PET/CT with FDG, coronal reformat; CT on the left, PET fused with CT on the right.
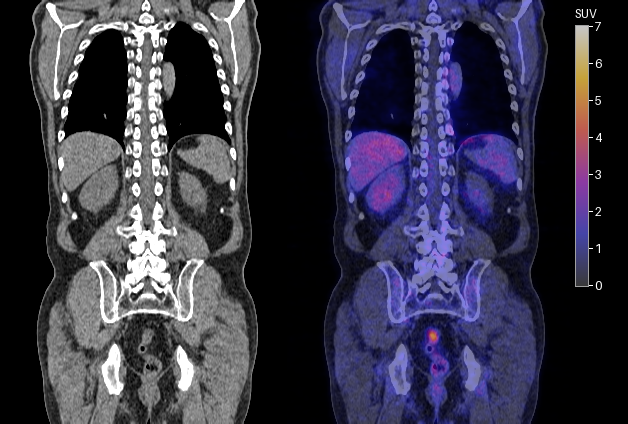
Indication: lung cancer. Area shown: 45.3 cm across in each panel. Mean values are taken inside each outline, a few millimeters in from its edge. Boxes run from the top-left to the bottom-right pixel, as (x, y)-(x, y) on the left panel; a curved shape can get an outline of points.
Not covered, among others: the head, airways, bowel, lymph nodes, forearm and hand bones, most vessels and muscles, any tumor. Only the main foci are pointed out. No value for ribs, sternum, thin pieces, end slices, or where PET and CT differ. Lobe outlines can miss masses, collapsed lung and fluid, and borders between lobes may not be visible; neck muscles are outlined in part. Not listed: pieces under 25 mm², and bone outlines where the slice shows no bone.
The plane lies in the back part of the trunk.
[{"structure": "left kidney", "location": "(179, 173)-(204, 205)"}, {"structure": "right kidney", "location": "(79, 165)-(117, 211)", "uptake": "SUVmean about 2.1"}, {"structure": "liver", "location": "(61, 133)-(120, 190)", "uptake": "SUVmean about 2.3"}, {"structure": "left lower lobe", "location": "(163, 45)-(229, 149)", "uptake": "SUVmean about 0.3"}, {"structure": "right lower lobe", "location": "(65, 54)-(126, 147)", "uptake": "SUVmean about 0.4"}, {"structure": "left upper lobe", "location": "(167, 24)-(212, 61)", "uptake": "SUVmean about 0.2"}, {"structure": "right upper lobe", "location": "(79, 32)-(124, 72)", "uptake": "SUVmean about 0.3"}, {"structure": "spleen", "location": "(177, 135)-(230, 183)", "uptake": "SUVmean about 1.7"}, {"structure": "aorta", "location": "(163, 64)-(175, 97)", "uptake": "SUVmean about 1.6"}, {"structure": "left deep back muscles", "location": "(151, 0)-(170, 20) and (165, 240)-(181, 260)", "uptake": "SUVmean about 0.9"}, {"structure": "right deep back muscles", "location": "(120, 0)-(140, 22) and (118, 255)-(124, 260)", "uptake": "SUVmean about 0.8"}, {"structure": "left gluteus maximus", "location": "(203, 306)-(246, 423)", "uptake": "SUVmean about 0.6"}, {"structure": "right gluteus maximus", "location": "(48, 302)-(86, 423)", "uptake": "SUVmean about 0.6"}, {"structure": "left gluteus medius", "location": "(193, 266)-(221, 327)", "uptake": "SUVmean about 0.6"}, {"structure": "right gluteus medius", "location": "(68, 266)-(98, 333)", "uptake": "SUVmean about 0.7"}, {"structure": "left ilium", "location": "(176, 259)-(201, 320)", "uptake": "SUVmean about 1.4"}, {"structure": "left hip bone", "location": "(177, 347)-(192, 389)", "uptake": "SUVmean about 0.9"}, {"structure": "right ilium", "location": "(90, 261)-(115, 322)", "uptake": "SUVmean about 1.4"}, {"structure": "right hip bone", "location": "(102, 345)-(122, 393)", "uptake": "SUVmean about 1.0"}, {"structure": "sacrum", "location": "(116, 280)-(178, 320) and (151, 281)-(161, 292) and (132, 283)-(143, 292)", "uptake": "SUVmean about 1.1"}, {"structure": "left scapula", "location": "outline (235, 0) (243, 0) (241, 7) (230, 21) (236, 60) (236, 82) (234, 82) (235, 64) (229, 26) (225, 20) (215, 20) (215, 17) (224, 17) (225, 19) (228, 17) (234, 7)", "uptake": "SUVmean about 1.1"}, {"structure": "right scapula", "location": "outline (48, 2) (53, 4) (56, 16) (62, 24) (74, 24) (76, 21) (80, 23) (65, 29) (59, 38) (55, 86) (58, 92) (57, 98) (54, 97) (54, 73) (60, 26) (52, 20) (46, 7)", "uptake": "SUVmean about 0.7"}, {"structure": "vertebrae (parts of 17 levels)", "location": "(142, 0)-(148, 10) and (139, 13)-(152, 23) and (125, 21)-(166, 37) and (151, 36)-(158, 46) and (131, 38)-(143, 46) and (135, 49)-(141, 61) and (152, 53)-(155, 63) and (135, 66)-(140, 76) and (149, 68)-(153, 78) and (134, 83)-(139, 95) and (148, 83)-(153, 95) and (134, 98)-(140, 110) and (148, 98)-(154, 110) and (134, 114)-(139, 123) and (151, 114)-(155, 123) and (151, 126)-(158, 138) and (132, 128)-(139, 138) and (132, 141)-(140, 157) and (151, 141)-(159, 155) and (152, 158)-(159, 175) and (132, 159)-(140, 175) and (132, 182)-(139, 196) and (154, 182)-(162, 194) and (152, 201)-(162, 219) and (128, 203)-(141, 219) and outline (134, 221) (138, 221) (138, 235) (141, 235) (143, 231) (150, 231) (151, 235) (155, 235) (155, 221) (159, 221) (163, 229) (174, 227) (176, 234) (167, 234) (166, 232) (157, 234) (158, 252) (153, 252) (149, 247) (148, 240) (145, 239) (143, 249) (136, 254) (136, 236) (134, 234) (123, 235) (116, 232) (118, 225) (120, 227) (131, 227) and (139, 225)-(140, 232) and (160, 240)-(164, 250) and (129, 242)-(134, 252) and (132, 250)-(164, 271) and (127, 261)-(130, 269) and (127, 266)-(167, 284)", "uptake": "SUVmean about 1.1"}, {"structure": "right ribs", "location": "(89, 23)-(125, 33) and (124, 38)-(131, 44) and (80, 39)-(89, 50) and (127, 51)-(133, 57) and (74, 54)-(83, 65) and (128, 62)-(134, 72) and (69, 71)-(76, 83) and (128, 77)-(133, 87) and (63, 90)-(70, 98) and (127, 94)-(133, 104) and (61, 107)-(67, 117) and (127, 107)-(133, 119) and (124, 126)-(131, 136) and (59, 131)-(64, 140) and (126, 146)-(131, 153) and (59, 158)-(62, 170) and (126, 169)-(130, 175) and (62, 191)-(66, 202) and (73, 212)-(76, 219)"}, {"structure": "left ribs", "location": "(165, 23)-(175, 29) and (193, 23)-(206, 31) and (159, 38)-(165, 44) and (209, 39)-(216, 50) and (157, 53)-(161, 59) and (213, 54)-(220, 63) and (156, 68)-(159, 76) and (217, 69)-(223, 80) and (156, 79)-(160, 89) and (221, 84)-(227, 95) and (155, 94)-(160, 104) and (223, 101)-(229, 110) and (156, 109)-(161, 119) and (224, 122)-(230, 132) and (158, 124)-(166, 134) and (161, 144)-(166, 153) and (230, 148)-(235, 158) and (161, 167)-(167, 173) and (230, 178)-(233, 188) and (220, 206)-(223, 211)"}]
There is also increased uptake at (143, 332)-(148, 339) (peak SUV 5.0 in this picture), outside the named organs.